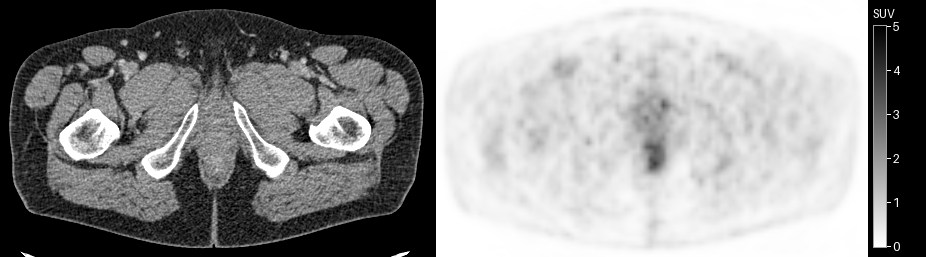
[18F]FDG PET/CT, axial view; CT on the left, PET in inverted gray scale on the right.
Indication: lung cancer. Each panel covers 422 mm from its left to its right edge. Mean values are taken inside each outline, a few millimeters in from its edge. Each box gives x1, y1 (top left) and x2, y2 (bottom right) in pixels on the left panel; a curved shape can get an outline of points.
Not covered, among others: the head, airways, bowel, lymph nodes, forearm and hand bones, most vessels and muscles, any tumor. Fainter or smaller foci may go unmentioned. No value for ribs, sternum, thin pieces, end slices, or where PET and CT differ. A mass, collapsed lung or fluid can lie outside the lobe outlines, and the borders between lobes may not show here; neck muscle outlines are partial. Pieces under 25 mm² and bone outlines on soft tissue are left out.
Pelvic level.
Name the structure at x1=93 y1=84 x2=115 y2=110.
Right iliopsoas, SUVmean 0.8.
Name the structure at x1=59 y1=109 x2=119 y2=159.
Right femur, SUVmean 0.8.
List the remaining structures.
Right inferior pubic (ischiopubic) ramus and ischium: outline 193,105 198,108 195,123 179,148 175,166 166,175 153,177 143,166 142,159 151,151 164,147 174,137; SUVmean 0.7
Left inferior pubic (ischiopubic) ramus and ischium: outline 234,102 244,108 259,137 286,154 286,164 275,177 270,177 254,161 250,144 234,115; SUVmean 0.7
Left femur: x1=310 y1=106 x2=370 y2=150; SUVmean 0.8
Left gluteus maximus: x1=257 y1=164 x2=375 y2=218; SUVmean 0.5
Right gluteus maximus: x1=51 y1=164 x2=176 y2=218; SUVmean 0.5
Left iliopsoas: x1=319 y1=88 x2=335 y2=106